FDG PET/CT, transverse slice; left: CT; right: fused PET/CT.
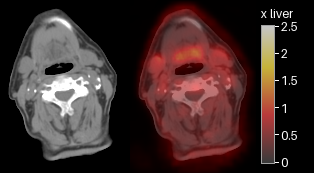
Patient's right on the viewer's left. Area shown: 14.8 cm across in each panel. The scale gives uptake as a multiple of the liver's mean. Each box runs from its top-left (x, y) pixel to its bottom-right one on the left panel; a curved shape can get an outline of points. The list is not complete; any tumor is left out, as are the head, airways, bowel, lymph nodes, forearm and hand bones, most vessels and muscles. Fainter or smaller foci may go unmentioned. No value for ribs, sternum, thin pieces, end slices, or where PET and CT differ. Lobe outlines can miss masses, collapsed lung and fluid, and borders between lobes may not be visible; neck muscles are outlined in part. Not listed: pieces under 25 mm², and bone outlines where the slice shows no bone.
Level of the middle cervical spine.
The cervical vertebra is at (42, 77) to (87, 115).